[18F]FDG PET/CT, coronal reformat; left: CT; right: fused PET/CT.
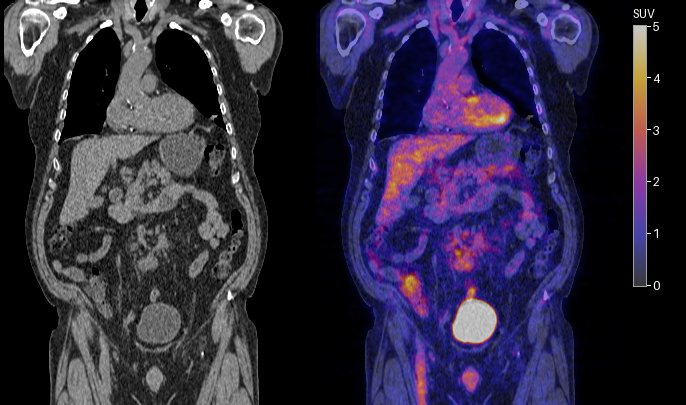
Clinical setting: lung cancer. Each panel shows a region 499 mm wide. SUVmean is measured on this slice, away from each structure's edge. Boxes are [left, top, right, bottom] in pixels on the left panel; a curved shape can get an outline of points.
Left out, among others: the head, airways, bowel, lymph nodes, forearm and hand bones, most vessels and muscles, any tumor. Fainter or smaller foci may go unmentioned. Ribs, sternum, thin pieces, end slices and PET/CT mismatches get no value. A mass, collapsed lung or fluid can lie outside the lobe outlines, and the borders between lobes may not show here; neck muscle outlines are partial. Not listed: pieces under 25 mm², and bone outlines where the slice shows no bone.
The plane lies in the middle of the trunk.
| Structure | Location | Uptake |
|---|---|---|
| urinary bladder | [137, 304, 179, 342] | peak above SUV 5, the top of the scale |
| gallbladder | [88, 195, 102, 207] | SUVmean 0.9 |
| liver | outline 113,135 140,135 141,137 156,137 156,140 144,145 135,155 127,156 126,158 118,158 117,156 115,160 112,160 99,185 95,187 92,196 87,201 86,215 67,224 60,224 60,212 63,201 68,194 73,148 77,142 81,142 84,139 103,139 | SUVmean 2.4 |
| right middle lobe | [60, 94, 111, 141] | SUVmean 0.4 |
| left upper lobe | [157, 30, 224, 128] | SUVmean 0.4 |
| right upper lobe | [68, 28, 119, 98] | SUVmean 0.4 |
| pancreas | [122, 186, 142, 213] and [135, 163, 171, 185] | SUVmean 1.8 |
| stomach | [158, 133, 204, 175] | SUVmean 1.1 |
| left thyroid lobe | [143, 0, 156, 21] | SUVmean 1.6 |
| right thyroid lobe | [123, 0, 134, 20] | SUVmean 1.3 |
| myocardium | outline 163,92 176,92 189,99 194,107 192,125 180,132 158,132 145,123 141,112 149,114 158,124 165,127 180,127 188,123 190,111 180,98 166,96 157,102 150,100 150,97 | SUVmean 2.2 |
| right atrium | [104, 92, 133, 132] | SUVmean 1.7 |
| left ventricle | [141, 97, 189, 126] | SUVmean 2.9 |
| right ventricle | [132, 111, 152, 132] | SUVmean 1.7 |
| aorta | [118, 45, 151, 104] | SUVmean 1.8 |
| right femoral artery | [103, 351, 105, 357] | - |
| portal and splenic vein | [146, 178, 157, 185] and [131, 184, 143, 190] and [110, 161, 115, 168] | - |
| pulmonary artery | [141, 73, 154, 91] | SUVmean 2.0 |
| left iliopsoas | [212, 304, 219, 340] | - |
| right iliopsoas | [83, 321, 92, 336] | - |
| left ilium | [228, 291, 232, 299] | - |
| left clavicle | [199, 0, 210, 8] | - |
| right clavicle | [43, 0, 78, 5] | - |
| left humerus | [235, 13, 264, 44] | SUVmean 0.6 |
| right humerus | [19, 7, 49, 55] | SUVmean 0.6 |
| left scapula | [221, 13, 231, 25] and [246, 6, 252, 12] | SUVmean 0.8 |
| right scapula | [53, 6, 65, 18] and [26, 0, 43, 6] | SUVmean 1.0 |
| right ribs | [100, 21, 111, 27] and [86, 36, 92, 42] and [72, 52, 78, 61] and [66, 71, 71, 78] and [63, 90, 67, 98] and [60, 111, 64, 119] and [54, 129, 59, 141] and [53, 157, 58, 170] | - |
| left ribs | [169, 22, 181, 29] and [192, 36, 198, 42] and [204, 51, 209, 57] and [211, 67, 215, 74] and [216, 84, 220, 95] and [220, 103, 224, 113] and [226, 124, 231, 134] and [232, 148, 234, 158] and [233, 172, 238, 181] | - |
There is also increased uptake at [91, 277, 95, 278] (peak SUV 4.3 in this picture), outside the named organs.